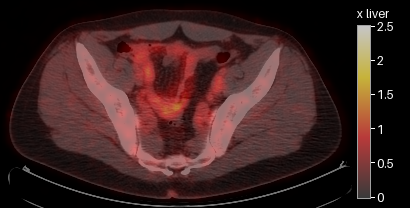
[18F]FDG PET/CT, axial slice; PET fused with CT.
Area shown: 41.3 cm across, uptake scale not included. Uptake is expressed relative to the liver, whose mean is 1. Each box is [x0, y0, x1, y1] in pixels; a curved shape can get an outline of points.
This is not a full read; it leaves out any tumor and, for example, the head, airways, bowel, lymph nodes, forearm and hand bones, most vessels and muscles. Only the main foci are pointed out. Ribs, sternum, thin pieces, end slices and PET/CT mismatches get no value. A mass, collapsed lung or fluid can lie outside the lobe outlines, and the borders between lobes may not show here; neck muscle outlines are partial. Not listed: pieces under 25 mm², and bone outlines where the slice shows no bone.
Pelvic level.
[{"structure": "left iliac artery", "location": "[219, 69, 224, 73]"}, {"structure": "right iliac artery", "location": "[133, 65, 140, 72]"}, {"structure": "left iliac vein", "location": "[211, 76, 221, 94]"}, {"structure": "right iliac vein", "location": "[135, 73, 142, 85]"}, {"structure": "left gluteus maximus", "location": "[211, 129, 301, 174]", "uptake": "mean uptake 0.2 times the liver's"}, {"structure": "right gluteus maximus", "location": "outline 49,120 75,124 100,136 133,159 143,174 130,175 95,157 61,145 52,134", "uptake": "mean uptake 0.2 times the liver's"}, {"structure": "left gluteus medius", "location": "[242, 64, 312, 134]", "uptake": "mean uptake 0.2 times the liver's"}, {"structure": "right gluteus medius", "location": "[40, 57, 111, 132]", "uptake": "mean uptake 0.3 times the liver's"}, {"structure": "left gluteus minimus", "location": "outline 284,56 289,57 295,65 282,93 263,110 252,112 253,106 272,86 279,61", "uptake": "mean uptake 0.3 times the liver's"}, {"structure": "right gluteus minimus", "location": "outline 68,49 73,52 86,86 100,102 102,112 88,106 71,88 64,66 64,55", "uptake": "mean uptake 0.3 times the liver's"}, {"structure": "left iliopsoas", "location": "[220, 43, 273, 93]", "uptake": "mean uptake 0.2 times the liver's"}, {"structure": "right iliopsoas", "location": "[84, 39, 134, 89]", "uptake": "mean uptake 0.3 times the liver's"}, {"structure": "left ilium", "location": "outline 278,48 278,64 271,85 246,111 235,126 225,150 217,155 211,136 219,108 228,97 244,91 254,82", "uptake": "mean uptake 0.4 times the liver's"}, {"structure": "right ilium", "location": "outline 77,43 87,51 102,77 125,94 132,111 136,144 133,149 122,146 105,106 88,87 78,61", "uptake": "mean uptake 0.4 times the liver's"}, {"structure": "sacrum", "location": "outline 208,137 215,154 213,159 205,165 191,167 186,174 182,173 181,167 172,168 170,174 150,170 138,161 139,145 156,160 175,156 193,160 202,153 and [134, 116, 138, 126]", "uptake": "mean uptake 0.4 times the liver's"}]